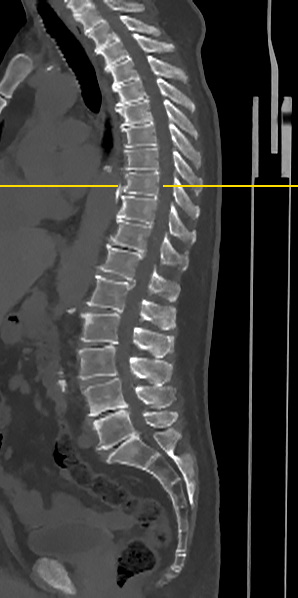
Sagittal CT along the spine; the yellow line, broken over the vertebra, marks the level of the next picture.
The slice is at T9.
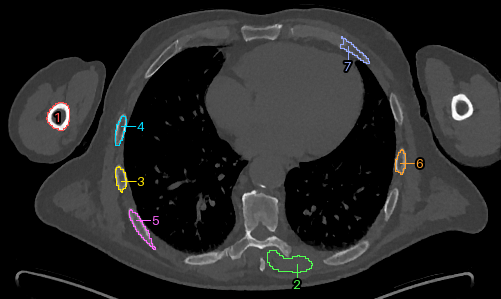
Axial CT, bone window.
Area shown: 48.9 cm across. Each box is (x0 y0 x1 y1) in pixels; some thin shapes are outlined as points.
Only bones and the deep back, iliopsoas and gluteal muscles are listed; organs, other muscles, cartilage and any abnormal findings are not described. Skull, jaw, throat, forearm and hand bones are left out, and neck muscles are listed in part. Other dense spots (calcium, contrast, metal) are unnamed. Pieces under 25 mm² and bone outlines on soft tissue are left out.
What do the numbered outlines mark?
1: right humerus
2: left deep back muscles
3: right 7th rib
4: right 6th rib
5: right 8th rib
6: left 7th rib
7: left 5th rib
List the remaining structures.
Part of T8: (260 258 265 269)
T9 vertebra: (230 190 291 259)
Left 6th rib: (390 95 402 125)
Left 8th rib: (384 189 397 222)
Left 9th rib: (323 243 366 265)
Right 5th rib: outline 177,39 180,48 144,80 144,75 149,67
Right 9th rib: (186 250 223 265)
Sternum: (241 24 279 40)
Left humerus: (451 92 473 121)
Right deep back muscles: (215 249 257 271)